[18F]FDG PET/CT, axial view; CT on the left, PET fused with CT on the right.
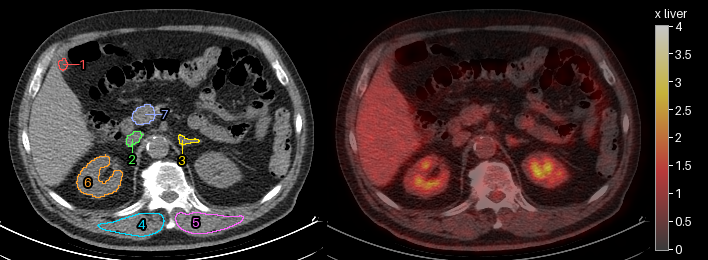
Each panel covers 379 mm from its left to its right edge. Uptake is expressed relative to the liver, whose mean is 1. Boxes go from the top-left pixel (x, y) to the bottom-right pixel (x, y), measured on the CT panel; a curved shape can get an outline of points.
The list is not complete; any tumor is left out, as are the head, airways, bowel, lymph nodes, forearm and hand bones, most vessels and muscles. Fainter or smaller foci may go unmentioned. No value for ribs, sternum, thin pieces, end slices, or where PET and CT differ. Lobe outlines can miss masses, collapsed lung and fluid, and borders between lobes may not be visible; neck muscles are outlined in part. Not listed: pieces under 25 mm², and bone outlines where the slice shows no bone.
The slice passes through the abdomen.
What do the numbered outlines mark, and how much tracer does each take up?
1: gallbladder
2: IVC
3: left adrenal
4: right paraspinal muscles, about 0.4 x liver
5: left paraspinal muscles, about 0.4 x liver
6: right kidney, about 1.5 x liver
7: pancreas, about 0.7 x liver
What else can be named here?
Left kidney: (195, 151) to (240, 187); about 1.6 x liver
Liver: (30, 63) to (91, 184); mean uptake on this slice 1.1 times the whole liver's mean
Aorta: (146, 135) to (168, 157); about 0.7 x liver
Vertebrae (parts of two levels): (144, 162) to (191, 211) and (167, 221) to (173, 227); about 0.7 x liver
Right ribs: (29, 87) to (38, 95) and (22, 132) to (29, 151) and (116, 192) to (148, 215) and (50, 193) to (71, 208)
Left ribs: (279, 76) to (287, 84) and (297, 116) to (301, 131) and (262, 187) to (279, 202) and (188, 190) to (207, 210)
On PET there is increased uptake at (205, 162) to (224, 177), in or next to the left kidney (up to 2.9 x liver). Increased uptake in or close to the right kidney lies at (89, 178) to (94, 184), (97, 163) to (100, 167) and (98, 182) to (110, 187); brightest of these: up to 2.5 x liver.